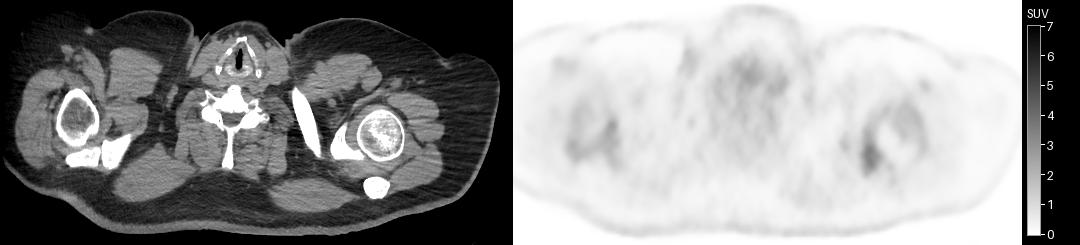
PET/CT with FDG, axial view; left: CT; right: PET, darker meaning more uptake.
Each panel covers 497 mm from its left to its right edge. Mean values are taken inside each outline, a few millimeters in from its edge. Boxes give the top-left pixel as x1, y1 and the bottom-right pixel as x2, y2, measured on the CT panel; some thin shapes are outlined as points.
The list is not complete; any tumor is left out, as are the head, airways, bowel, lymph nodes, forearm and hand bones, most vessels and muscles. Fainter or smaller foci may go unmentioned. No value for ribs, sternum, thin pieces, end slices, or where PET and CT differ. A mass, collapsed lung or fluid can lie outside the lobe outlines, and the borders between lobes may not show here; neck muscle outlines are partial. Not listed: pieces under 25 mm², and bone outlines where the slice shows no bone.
Level of the lower cervical spine.
[{"structure": "left deep back muscles (part)", "location": "x1=237 y1=135 x2=265 y2=172", "uptake": "SUVmean about 0.9"}, {"structure": "right deep back muscles (part)", "location": "x1=191 y1=131 x2=219 y2=163", "uptake": "SUVmean about 0.9"}, {"structure": "left clavicle", "location": "x1=293 y1=90 x2=321 y2=156", "uptake": "SUVmean about 0.6"}, {"structure": "right clavicle", "location": "x1=101 y1=137 x2=130 y2=167", "uptake": "SUVmean about 1.0"}, {"structure": "left humerus", "location": "x1=357 y1=110 x2=404 y2=162", "uptake": "SUVmean about 0.9"}, {"structure": "right humerus", "location": "x1=56 y1=89 x2=99 y2=150", "uptake": "SUVmean about 1.2"}, {"structure": "left scapula", "location": "x1=330 y1=125 x2=369 y2=162 and x1=364 y1=176 x2=389 y2=198", "uptake": "SUVmean about 1.0"}, {"structure": "right scapula", "location": "x1=66 y1=144 x2=100 y2=165", "uptake": "SUVmean about 1.3"}, {"structure": "cervical vertebrae (parts of two levels)", "location": "x1=200 y1=86 x2=247 y2=111 and x1=250 y1=100 x2=260 y2=111 and x1=203 y1=108 x2=218 y2=116 and x1=242 y1=112 x2=268 y2=125 and x1=203 y1=113 x2=221 y2=127 and x1=239 y1=122 x2=253 y2=127 and x1=223 y1=129 x2=233 y2=167", "uptake": "SUVmean about 1.5"}]